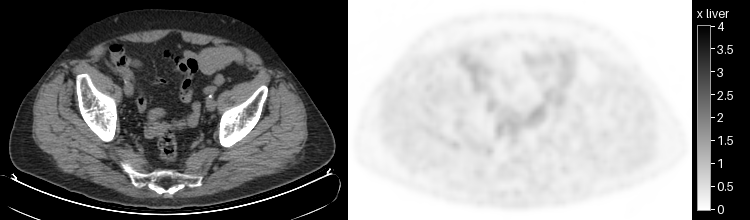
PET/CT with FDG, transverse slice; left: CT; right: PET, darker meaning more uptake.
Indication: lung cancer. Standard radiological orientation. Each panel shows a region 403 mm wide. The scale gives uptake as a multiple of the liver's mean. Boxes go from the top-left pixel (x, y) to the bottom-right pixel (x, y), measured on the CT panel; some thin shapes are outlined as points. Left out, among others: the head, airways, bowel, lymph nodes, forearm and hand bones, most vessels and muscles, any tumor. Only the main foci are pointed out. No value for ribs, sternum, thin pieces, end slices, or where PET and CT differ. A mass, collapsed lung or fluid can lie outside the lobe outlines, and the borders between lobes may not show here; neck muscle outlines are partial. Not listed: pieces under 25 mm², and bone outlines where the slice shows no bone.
Pelvis.
| Structure | Location | Uptake |
|---|---|---|
| left external iliac artery | (207, 92) to (213, 98) | - |
| right external iliac artery | (123, 77) to (128, 83) | - |
| left external iliac vein | (206, 99) to (215, 111) | - |
| right iliac vein | (124, 82) to (132, 96) | - |
| left gluteus maximus | (201, 152) to (292, 194) | mean uptake 0.3 times the liver's |
| right gluteus maximus | outline (41, 143) (61, 146) (102, 163) (121, 173) (128, 180) (131, 190) (120, 192) (61, 168) (44, 151) | mean uptake 0.4 times the liver's |
| left gluteus medius | (231, 95) to (303, 156) | mean uptake 0.4 times the liver's |
| right gluteus medius | outline (47, 84) (54, 87) (57, 115) (98, 153) (76, 146) (45, 143) (37, 137) (34, 126) (36, 104) (41, 89) | mean uptake 0.5 times the liver's |
| left gluteus minimus | outline (276, 89) (283, 90) (286, 95) (280, 103) (275, 121) (256, 137) (243, 142) (243, 138) (265, 115) (270, 96) | mean uptake 0.3 times the liver's |
| right gluteus minimus | outline (60, 78) (68, 83) (73, 109) (92, 131) (93, 138) (82, 133) (61, 114) (57, 88) | mean uptake 0.4 times the liver's |
| left iliopsoas | (217, 71) to (268, 110) | mean uptake 0.4 times the liver's |
| right iliopsoas | outline (81, 63) (100, 72) (118, 87) (116, 100) (105, 96) (88, 76) (74, 70) | mean uptake 0.5 times the liver's |
| left ilium | (219, 86) to (267, 146) | mean uptake 0.4 times the liver's |
| right ilium | (76, 74) to (115, 140) | mean uptake 0.5 times the liver's |
| sacrum | (125, 165) to (201, 193) | mean uptake 0.4 times the liver's |